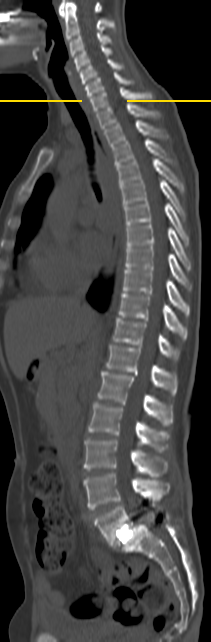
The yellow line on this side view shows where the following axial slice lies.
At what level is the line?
The line runs through the body of C7.
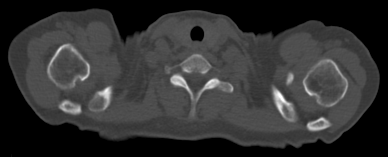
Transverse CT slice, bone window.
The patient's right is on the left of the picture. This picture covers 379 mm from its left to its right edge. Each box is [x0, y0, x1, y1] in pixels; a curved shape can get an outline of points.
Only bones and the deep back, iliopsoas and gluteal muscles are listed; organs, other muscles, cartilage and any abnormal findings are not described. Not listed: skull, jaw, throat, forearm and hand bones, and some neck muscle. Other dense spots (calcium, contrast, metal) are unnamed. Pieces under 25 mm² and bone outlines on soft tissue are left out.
Structures:
- C7 vertebra: [165, 54, 212, 73] and outline 174,74 183,77 194,94 205,83 216,83 215,87 205,88 199,94 193,116 190,115 190,94 186,88 171,82 171,76
- Part of T1: [208, 79, 232, 92]
- Left clavicle: [272, 88, 297, 121]
- Right clavicle: [89, 87, 111, 110]
- Left humerus: [302, 58, 347, 106]
- Right humerus: [47, 43, 89, 90]
- Left scapula: [307, 116, 330, 130] and [287, 73, 293, 84]
- Right scapula: [59, 99, 80, 113]
- Left deep back muscles: [200, 91, 226, 115]
- Right deep back muscles: [160, 86, 186, 112]